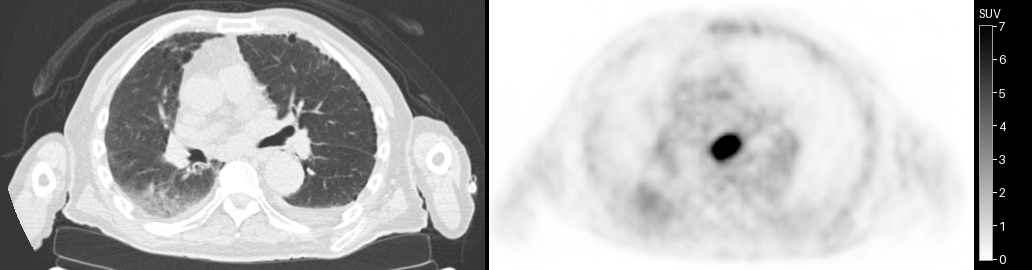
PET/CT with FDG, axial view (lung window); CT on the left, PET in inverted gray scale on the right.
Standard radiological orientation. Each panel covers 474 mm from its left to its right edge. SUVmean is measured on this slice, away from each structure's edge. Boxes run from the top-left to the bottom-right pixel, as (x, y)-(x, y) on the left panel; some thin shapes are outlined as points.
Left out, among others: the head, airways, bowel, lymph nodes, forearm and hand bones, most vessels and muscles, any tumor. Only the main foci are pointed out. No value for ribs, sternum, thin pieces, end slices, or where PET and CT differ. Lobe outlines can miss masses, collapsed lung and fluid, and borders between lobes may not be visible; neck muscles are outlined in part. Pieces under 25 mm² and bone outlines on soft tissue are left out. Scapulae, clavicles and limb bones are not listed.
Thoracic level.
On this slice:
- Lower lobe of the left lung: (281, 142)-(374, 221); mean SUV 0.6
- Lower lobe of the right lung: (107, 147)-(223, 220); mean SUV 1.0
- Middle lobe of the right lung: (105, 121)-(174, 151); mean SUV 0.6
- Upper lobe of the left lung: (236, 33)-(377, 154); mean SUV 0.5
- Upper lobe of the right lung: (105, 31)-(223, 134); mean SUV 0.5
- Aorta: (266, 153)-(303, 194) and (184, 76)-(221, 111); mean SUV 1.7
- Pulmonary artery: (218, 65)-(249, 103) and (296, 132)-(308, 152) and (195, 127)-(215, 141) and (172, 141)-(186, 154); mean SUV 1.7
- Left paraspinal muscles: (242, 216)-(285, 241); mean SUV 1.0
- Right paraspinal muscles: (192, 215)-(232, 240); mean SUV 1.0
- Sternum: (218, 19)-(257, 31)
- Vertebrae (parts of two levels): (221, 161)-(258, 197) and (224, 199)-(232, 208) and (247, 201)-(257, 208) and (224, 207)-(258, 224); mean SUV 1.8
- Right ribs: outline (170, 24) (174, 24) (174, 26) (168, 28) (167, 34) (162, 35) (160, 40) (145, 49) (121, 77) (124, 68) (142, 45) and (98, 108)-(108, 127) and (93, 141)-(104, 158) and (99, 167)-(111, 187) and outline (218, 189) (222, 192) (222, 201) (192, 228) (172, 234) (158, 234) (147, 228) (153, 222) (175, 224) (186, 221) (208, 205) and (115, 196)-(132, 218)
- Left ribs: (326, 44)-(358, 80) and (375, 108)-(385, 129) and (378, 144)-(388, 161) and (367, 175)-(380, 194) and outline (260, 195) (275, 212) (305, 227) (306, 231) (293, 231) (275, 225) (259, 204) and (335, 205)-(360, 229)
There is a focus of increased uptake in the chest, near the midline, next to the spine (peak above the display maximum of SUV 7), at (219, 132)-(253, 163).